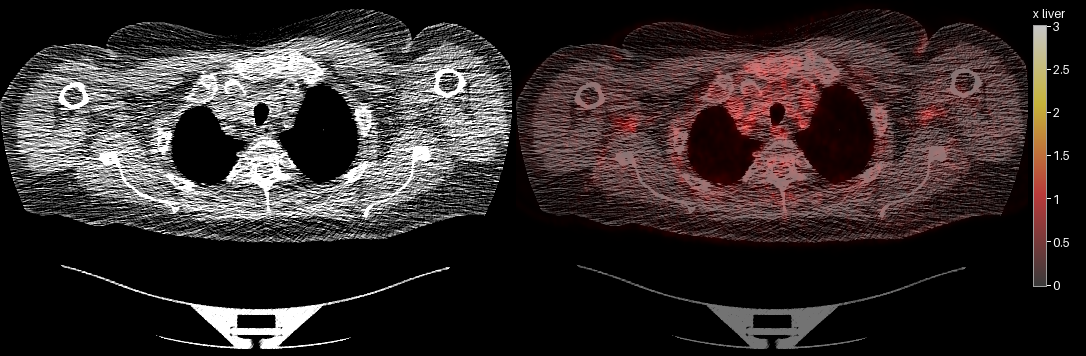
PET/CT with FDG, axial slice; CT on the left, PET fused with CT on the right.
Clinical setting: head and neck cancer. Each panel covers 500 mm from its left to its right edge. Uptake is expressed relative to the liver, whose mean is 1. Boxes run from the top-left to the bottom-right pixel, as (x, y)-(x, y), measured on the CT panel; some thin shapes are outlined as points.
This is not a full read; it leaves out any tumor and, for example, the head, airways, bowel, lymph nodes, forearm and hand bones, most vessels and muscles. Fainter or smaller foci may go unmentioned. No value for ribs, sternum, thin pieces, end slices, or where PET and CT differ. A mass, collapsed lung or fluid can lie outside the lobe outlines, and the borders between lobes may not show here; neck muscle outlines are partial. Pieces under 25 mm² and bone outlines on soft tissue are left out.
Level of the thoracic inlet.
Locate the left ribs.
At (306, 60)-(323, 84) and (356, 110)-(368, 135) and (281, 154)-(293, 167) and (344, 164)-(365, 182).
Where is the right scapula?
Outline (108, 151) (116, 152) (123, 176) (132, 187) (123, 181) (116, 166) (105, 165) (101, 162) (100, 153) and (134, 189)-(153, 199) and (159, 200)-(177, 210).
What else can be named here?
Left humerus: (433, 68)-(464, 97); mean uptake 0.2 times the liver's
Vertebrae (parts of two levels): (249, 136)-(278, 151) and outline (271, 153) (276, 153) (280, 170) (291, 173) (292, 178) (273, 182) (266, 196) (264, 189) (253, 181) (233, 183) (238, 175) (249, 170) (251, 158)
Sternum: (228, 55)-(286, 80)
Right humerus: (58, 82)-(88, 108); mean uptake 0.2 times the liver's
Left thyroid lobe: (258, 93)-(281, 116)
Left deep back muscles: (271, 184)-(305, 210); mean uptake 0.3 times the liver's
Right upper lobe: (173, 109)-(240, 182); mean uptake 0.2 times the liver's
Left upper lobe: (279, 89)-(354, 180); mean uptake 0.2 times the liver's
Right thyroid lobe: (237, 94)-(258, 121)
Right clavicle: (224, 76)-(245, 95); mean uptake 0.6 times the liver's
Left scapula: outline (415, 145) (426, 146) (429, 157) (426, 161) (418, 161) (414, 165) (409, 181) (401, 188) (410, 173) (411, 149) and (364, 204)-(372, 216); mean uptake 0.3 times the liver's
Right deep back muscles: (228, 184)-(262, 212); mean uptake 0.3 times the liver's
Right ribs: (189, 76)-(215, 106) and (158, 130)-(170, 152) and (227, 164)-(241, 179) and (169, 174)-(203, 193)